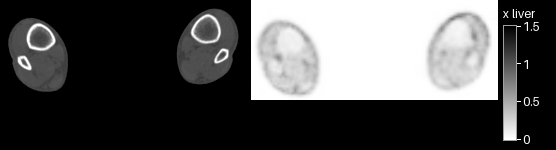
FDG PET/CT, axial view (bone window); CT on the left, PET in inverted gray scale on the right.
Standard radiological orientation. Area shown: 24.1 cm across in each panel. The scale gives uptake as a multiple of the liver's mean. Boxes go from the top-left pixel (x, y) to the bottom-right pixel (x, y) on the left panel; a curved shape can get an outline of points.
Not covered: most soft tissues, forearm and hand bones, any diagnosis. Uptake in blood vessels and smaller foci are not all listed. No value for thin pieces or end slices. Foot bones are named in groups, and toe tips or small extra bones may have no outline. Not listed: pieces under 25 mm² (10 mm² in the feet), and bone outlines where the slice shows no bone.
The slice passes through the lower legs.
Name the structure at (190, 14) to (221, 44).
Left tibia, mean uptake 0.1 times the liver's.
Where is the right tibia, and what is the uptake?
At (26, 23) to (55, 51); mean uptake 0.1 times the liver's.
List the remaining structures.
Left fibula: (213, 48) to (228, 64)
Right fibula: (17, 55) to (31, 70)